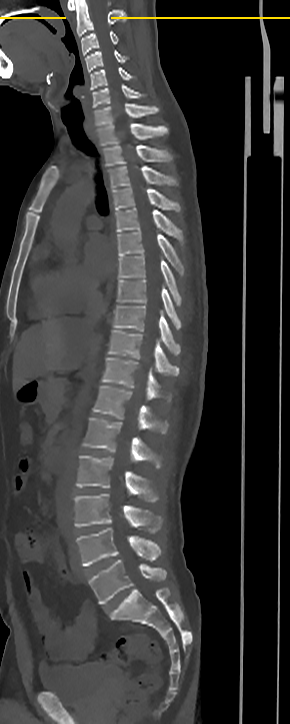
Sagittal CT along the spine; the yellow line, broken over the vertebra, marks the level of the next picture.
The line crosses the C2 vertebral body.
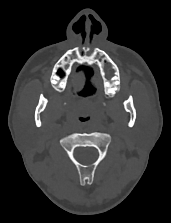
CT, axial slice, bone window.
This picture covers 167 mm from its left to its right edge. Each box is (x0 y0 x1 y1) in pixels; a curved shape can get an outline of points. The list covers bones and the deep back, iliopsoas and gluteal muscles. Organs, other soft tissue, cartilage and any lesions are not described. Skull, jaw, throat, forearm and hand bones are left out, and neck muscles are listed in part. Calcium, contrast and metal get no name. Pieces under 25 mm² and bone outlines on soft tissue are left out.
| Structure | Location |
|---|---|
| C2 vertebra | (59 132 110 185) |